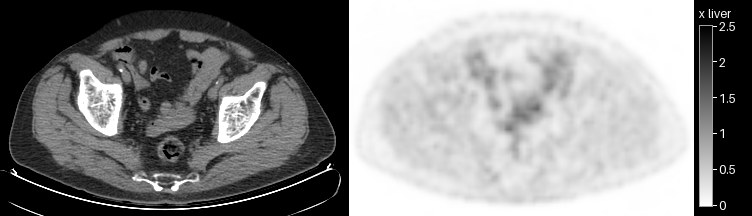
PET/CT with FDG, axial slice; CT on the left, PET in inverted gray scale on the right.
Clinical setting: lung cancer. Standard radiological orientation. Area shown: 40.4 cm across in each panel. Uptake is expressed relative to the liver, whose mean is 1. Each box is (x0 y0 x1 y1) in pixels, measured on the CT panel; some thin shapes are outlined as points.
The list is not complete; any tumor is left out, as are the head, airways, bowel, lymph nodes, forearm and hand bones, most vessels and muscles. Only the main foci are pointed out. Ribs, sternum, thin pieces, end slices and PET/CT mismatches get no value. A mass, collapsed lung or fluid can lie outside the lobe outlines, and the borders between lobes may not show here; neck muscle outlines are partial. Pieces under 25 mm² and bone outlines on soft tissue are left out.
Pelvis.
Anatomy and uptake:
Left external iliac artery: (215 77 223 87)
Right external iliac artery: (117 65 123 71)
Left external iliac vein: (207 85 217 99)
Right external iliac vein: (122 71 129 83)
Left gluteus maximus: (199 147 294 189); mean uptake 0.3 times the liver's
Right gluteus maximus: outline 39,135 64,141 115,162 127,172 134,185 123,188 60,163 43,145; mean uptake 0.4 times the liver's
Left gluteus medius: (238 91 304 150); mean uptake 0.4 times the liver's
Right gluteus medius: (33 81 74 140); mean uptake 0.5 times the liver's
Left gluteus minimus: outline 273,85 282,89 276,115 258,133 244,139 266,108; mean uptake 0.4 times the liver's
Right gluteus minimus: outline 61,75 67,79 69,97 90,125 90,130 76,124 60,110 57,102 57,79; mean uptake 0.4 times the liver's
Left iliopsoas: (220 65 269 95); mean uptake 0.4 times the liver's
Right iliopsoas: (73 57 117 84); mean uptake 0.5 times the liver's
Left ilium: (218 82 265 142); mean uptake 0.4 times the liver's
Right ilium and acetabulum: (78 70 121 135); mean uptake 0.5 times the liver's
Sacrum: (133 174 198 190)